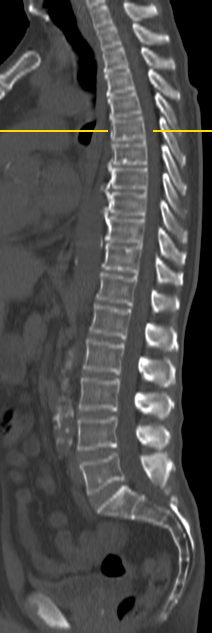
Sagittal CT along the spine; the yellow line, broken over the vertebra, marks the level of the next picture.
Level: T6.
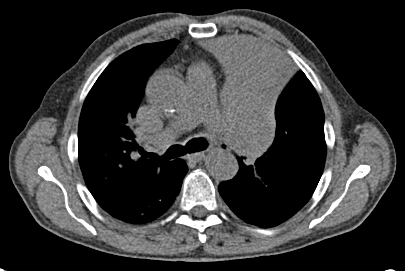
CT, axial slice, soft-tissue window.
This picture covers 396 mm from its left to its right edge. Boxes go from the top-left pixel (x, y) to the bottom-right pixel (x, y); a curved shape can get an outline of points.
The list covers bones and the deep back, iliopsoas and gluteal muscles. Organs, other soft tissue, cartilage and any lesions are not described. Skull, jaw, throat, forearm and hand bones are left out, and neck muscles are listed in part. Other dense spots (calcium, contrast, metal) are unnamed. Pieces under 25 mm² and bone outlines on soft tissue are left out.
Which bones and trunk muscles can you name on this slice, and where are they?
Anatomy:
- Part of T5: (198, 233) to (205, 241)
- T6 vertebra: (181, 170) to (216, 209) and (175, 216) to (220, 230)
- Left 4th rib: (292, 54) to (320, 89)
- Left 5th rib: (325, 124) to (333, 147)
- Left 6th rib: (311, 171) to (330, 209)
- Left 7th rib: (254, 230) to (271, 234)
- Right 4th rib: (80, 61) to (106, 100)
- Right 5th rib: (69, 134) to (77, 161)
- Right 6th rib: (78, 185) to (102, 220)
- Right 7th rib: (162, 213) to (175, 222)
- Sternum: (189, 23) to (216, 37)
- Left scapula: outline (360, 165) (367, 165) (368, 172) (362, 177) (353, 179) (337, 205) (310, 227) (311, 222) (323, 215) (343, 193) (348, 179)
- Right scapula: outline (41, 166) (47, 167) (62, 185) (68, 206) (73, 214) (90, 225) (95, 233) (69, 213) (62, 189) (55, 182) (45, 179) (38, 173)
- Left deep back muscles: (208, 227) to (240, 247)
- Right deep back muscles: (157, 227) to (196, 246)